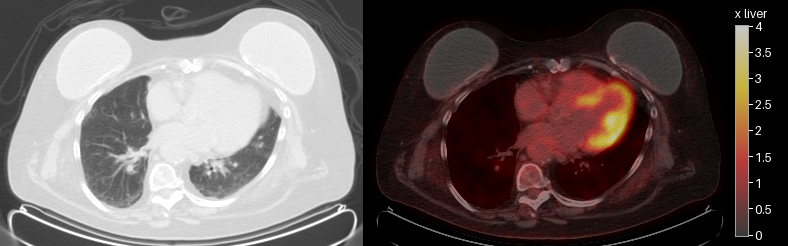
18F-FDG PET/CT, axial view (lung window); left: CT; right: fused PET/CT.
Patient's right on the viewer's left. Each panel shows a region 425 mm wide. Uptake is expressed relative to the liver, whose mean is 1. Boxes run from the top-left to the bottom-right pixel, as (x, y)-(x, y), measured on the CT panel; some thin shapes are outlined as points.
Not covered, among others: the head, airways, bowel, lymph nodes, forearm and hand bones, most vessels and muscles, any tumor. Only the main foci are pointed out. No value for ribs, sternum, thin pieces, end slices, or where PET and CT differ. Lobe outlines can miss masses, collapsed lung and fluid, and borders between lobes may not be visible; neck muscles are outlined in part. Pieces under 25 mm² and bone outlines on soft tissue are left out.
Thoracic level.
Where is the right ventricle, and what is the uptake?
At (177, 72)-(236, 99); mean uptake 0.9 times the liver's.
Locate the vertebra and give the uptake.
At (150, 164)-(178, 190) and (152, 194)-(181, 208); mean uptake 0.7 times the liver's.
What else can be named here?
Left deep back muscles: (172, 202)-(206, 217); mean uptake 0.3 times the liver's
Sternum: (182, 61)-(200, 72)
Left ribs: (273, 85)-(286, 102) and (284, 105)-(289, 118) and (278, 122)-(284, 140) and (259, 156)-(274, 179) and outline (181, 185) (186, 192) (196, 198) (215, 202) (230, 199) (232, 199) (232, 201) (217, 206) (202, 205) (193, 201) (183, 191)
Right lower lobe: (80, 119)-(148, 208); mean uptake 0.4 times the liver's
Aorta: (160, 142)-(186, 162); mean uptake 0.9 times the liver's
Left lower lobe: (189, 151)-(267, 198); mean uptake 0.4 times the liver's
Myocardium: outline (236, 86) (249, 87) (258, 94) (260, 116) (256, 128) (244, 143) (225, 150) (217, 145) (217, 141) (232, 140) (245, 130) (252, 116) (252, 100) (244, 92) (234, 94) (217, 107) (205, 103) (205, 100); mean uptake 2.5 times the liver's
Right middle lobe: (84, 76)-(152, 134); mean uptake 0.3 times the liver's
Right deep back muscles: (139, 205)-(162, 219); mean uptake 0.4 times the liver's
Left atrium: (158, 120)-(215, 151); mean uptake 0.8 times the liver's
Left ventricle: (197, 93)-(252, 140); mean uptake 1.3 times the liver's
Left upper lobe: (239, 108)-(281, 159); mean uptake 0.4 times the liver's
Right atrium: (146, 81)-(181, 119); mean uptake 0.8 times the liver's
Right ribs: (88, 92)-(100, 104) and (76, 112)-(83, 125) and (74, 142)-(79, 159) and (83, 185)-(109, 212)